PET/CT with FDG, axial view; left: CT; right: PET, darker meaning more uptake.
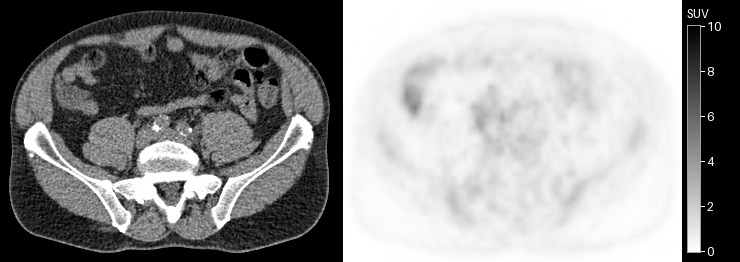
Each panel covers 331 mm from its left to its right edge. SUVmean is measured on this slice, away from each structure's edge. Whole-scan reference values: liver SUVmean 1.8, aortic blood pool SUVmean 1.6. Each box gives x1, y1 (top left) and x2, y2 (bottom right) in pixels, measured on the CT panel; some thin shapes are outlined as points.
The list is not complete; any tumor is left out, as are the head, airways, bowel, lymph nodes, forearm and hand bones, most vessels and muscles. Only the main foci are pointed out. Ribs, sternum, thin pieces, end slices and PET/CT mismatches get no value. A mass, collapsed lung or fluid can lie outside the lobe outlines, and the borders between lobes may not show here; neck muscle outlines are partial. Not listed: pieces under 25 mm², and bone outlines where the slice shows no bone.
The slice passes through the pelvis.
Left common iliac artery at x1=176 y1=120 x2=199 y2=137. The right common iliac artery is at x1=151 y1=115 x2=169 y2=131. The left iliac vein is at x1=156 y1=129 x2=192 y2=145. Right common iliac vein x1=134 y1=126 x2=153 y2=148: SUVmean about 2.0, similar to the liver. Left deep back muscles x1=179 y1=205 x2=210 y2=237: SUVmean about 0.7. Right deep back muscles x1=133 y1=205 x2=166 y2=239: SUVmean about 0.7. The left gluteus medius is at x1=234 y1=151 x2=306 y2=216, SUVmean about 0.6. Right gluteus medius x1=30 y1=158 x2=107 y2=221: SUVmean about 0.6. Left psoas x1=200 y1=112 x2=249 y2=160: SUVmean about 0.8. Left iliacus outline 285,120 287,130 283,140 267,159 249,170 231,171 237,163 260,151: SUVmean about 0.6. Right iliopsoas, x1=53 y1=118 x2=133 y2=176, SUVmean about 0.6. Left ilium, outline 296,114 310,125 309,147 299,148 248,182 236,197 229,219 217,228 211,209 219,202 228,178 247,174 263,165 282,144 291,118, SUVmean about 1.5. Right ilium outline 36,121 46,126 56,150 70,165 88,177 110,181 119,204 130,214 124,233 114,227 110,212 92,188 25,147 25,134: SUVmean about 1.5. Sacrum, outline 147,168 148,171 190,168 194,175 213,175 221,182 213,193 199,196 194,191 187,196 176,221 170,222 167,212 150,197 139,202 111,187 120,180 143,177, SUVmean about 1.4. The vertebra is at x1=140 y1=141 x2=198 y2=164, SUVmean about 1.8.
There is also increased uptake at x1=68 y1=102 x2=73 y2=111 and x1=63 y1=92 x2=66 y2=99 (highest among them: peak SUV 4.9 in this picture), outside the named organs.